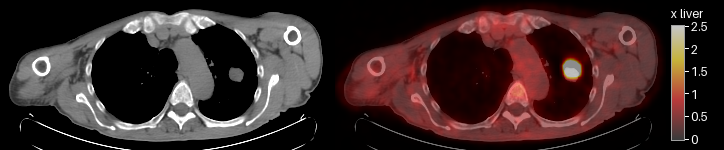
PET/CT with FDG, axial slice; CT on the left, PET fused with CT on the right.
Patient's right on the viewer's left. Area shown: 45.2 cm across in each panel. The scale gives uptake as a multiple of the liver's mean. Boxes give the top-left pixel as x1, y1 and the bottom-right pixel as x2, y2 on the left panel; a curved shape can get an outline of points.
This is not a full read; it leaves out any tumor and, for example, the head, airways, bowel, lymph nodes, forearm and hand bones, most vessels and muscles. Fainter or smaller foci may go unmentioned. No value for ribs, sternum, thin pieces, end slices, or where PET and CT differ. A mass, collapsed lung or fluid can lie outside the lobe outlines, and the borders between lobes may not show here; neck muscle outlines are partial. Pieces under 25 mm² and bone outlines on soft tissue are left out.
Thoracic level.
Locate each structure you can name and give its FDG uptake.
| Structure | Location | Uptake |
|---|---|---|
| left lower lobe | x1=199 y1=80 x2=256 y2=119 | mean uptake 0.2 times the liver's |
| right lower lobe | x1=109 y1=86 x2=172 y2=123 | mean uptake 0.2 times the liver's |
| left upper lobe | x1=192 y1=25 x2=256 y2=89 | mean uptake 0.2 times the liver's |
| right upper lobe | x1=91 y1=32 x2=176 y2=110 | mean uptake 0.2 times the liver's |
| aorta | x1=176 y1=40 x2=213 y2=99 | mean uptake 0.6 times the liver's |
| left deep back muscles | x1=184 y1=119 x2=204 y2=133 | mean uptake 0.5 times the liver's |
| right deep back muscles | x1=158 y1=119 x2=177 y2=134 | mean uptake 0.4 times the liver's |
| left clavicle | x1=184 y1=18 x2=196 y2=31 | - |
| right clavicle | x1=142 y1=16 x2=155 y2=31 | - |
| left humerus | x1=284 y1=25 x2=300 y2=44 | mean uptake 0.3 times the liver's |
| right humerus | x1=32 y1=56 x2=50 y2=75 | mean uptake 0.6 times the liver's |
| left scapula | outline 273,74 277,74 278,78 270,88 267,106 258,117 246,124 247,121 255,117 264,107 268,94 269,80 | - |
| right scapula | outline 79,93 83,93 85,95 95,116 102,124 113,126 115,128 112,129 101,125 96,120 89,106 86,103 77,100 76,96 | - |
| sternum | x1=173 y1=13 x2=186 y2=24 and x1=153 y1=15 x2=163 y2=23 | - |
| vertebra | x1=171 y1=82 x2=192 y2=106 and x1=167 y1=113 x2=194 y2=127 | mean uptake 1.0 times the liver's |
| right ribs | x1=124 y1=23 x2=134 y2=33 and x1=95 y1=39 x2=103 y2=49 and x1=86 y1=64 x2=90 y2=75 and x1=88 y1=84 x2=93 y2=94 and x1=97 y1=102 x2=104 y2=111 and outline 166,107 161,118 152,127 122,128 118,125 118,122 133,125 145,123 156,117 | - |
| left ribs | x1=206 y1=19 x2=214 y2=25 and x1=235 y1=30 x2=245 y2=39 and x1=251 y1=48 x2=257 y2=57 and x1=258 y1=67 x2=262 y2=76 and x1=254 y1=89 x2=260 y2=101 and outline 196,110 204,117 214,121 225,122 236,118 242,118 242,120 233,125 208,126 196,113 | - |
Focal uptake in the left lung field, in or next to the left upper lobe, at x1=227 y1=59 x2=246 y2=78: peak above 2.5 times the liver's mean, the top of the scale.